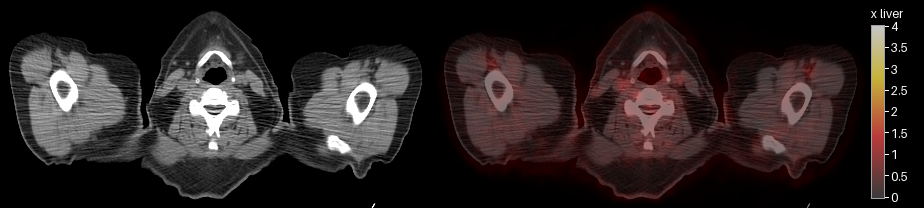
FDG PET/CT, axial slice; left: CT; right: fused PET/CT.
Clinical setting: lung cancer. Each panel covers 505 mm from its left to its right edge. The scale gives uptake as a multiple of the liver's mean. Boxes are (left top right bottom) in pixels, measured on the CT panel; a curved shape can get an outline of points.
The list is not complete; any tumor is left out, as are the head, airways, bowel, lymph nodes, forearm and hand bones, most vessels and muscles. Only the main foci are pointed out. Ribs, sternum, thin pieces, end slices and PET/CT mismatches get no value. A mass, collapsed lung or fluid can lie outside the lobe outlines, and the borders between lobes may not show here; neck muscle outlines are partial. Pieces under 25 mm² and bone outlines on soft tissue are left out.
Level of the middle cervical spine.
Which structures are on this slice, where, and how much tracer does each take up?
Anatomy and uptake:
- Left deep back muscles (part): (223 135 230 144)
- Left humerus: (347 83 375 124); mean uptake 0.3 times the liver's
- Right humerus: (51 71 77 111); mean uptake 0.3 times the liver's
- Left scapula: (328 136 348 152)
- Cervical vertebrae (parts of three levels): (207 88 220 96) and (190 92 238 136) and (209 142 216 149); mean uptake 0.4 times the liver's